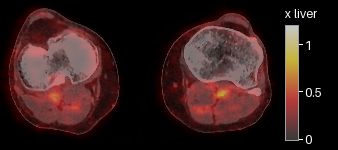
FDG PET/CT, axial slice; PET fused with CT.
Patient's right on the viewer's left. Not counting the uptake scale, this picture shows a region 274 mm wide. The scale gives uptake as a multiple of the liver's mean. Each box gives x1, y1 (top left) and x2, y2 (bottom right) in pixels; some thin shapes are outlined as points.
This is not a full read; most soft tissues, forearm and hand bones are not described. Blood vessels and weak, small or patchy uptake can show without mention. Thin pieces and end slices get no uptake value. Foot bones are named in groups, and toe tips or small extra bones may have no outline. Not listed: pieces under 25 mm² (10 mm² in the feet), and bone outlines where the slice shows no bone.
Level of the knees.
Outlined structures:
- Left fibula: x1=244 y1=83 x2=261 y2=95
- Left tibia: x1=184 y1=27 x2=263 y2=87; mean uptake 0.1 times the liver's
- Right tibia: x1=19 y1=30 x2=97 y2=90; mean uptake 0.1 times the liver's